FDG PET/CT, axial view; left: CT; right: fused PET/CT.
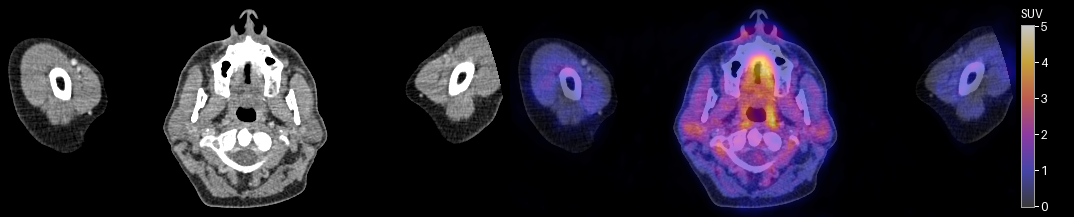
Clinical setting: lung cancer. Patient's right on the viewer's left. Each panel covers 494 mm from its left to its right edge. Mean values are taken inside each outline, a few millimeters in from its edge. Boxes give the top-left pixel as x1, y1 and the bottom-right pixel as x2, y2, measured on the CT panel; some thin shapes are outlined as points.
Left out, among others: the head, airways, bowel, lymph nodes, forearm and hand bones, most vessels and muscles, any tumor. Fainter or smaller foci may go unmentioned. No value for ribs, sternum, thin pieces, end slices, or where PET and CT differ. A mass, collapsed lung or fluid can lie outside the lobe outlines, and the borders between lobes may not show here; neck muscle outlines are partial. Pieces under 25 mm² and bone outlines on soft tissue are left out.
Level of the upper cervical spine.
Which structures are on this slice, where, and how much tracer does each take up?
Left humerus x1=449 y1=60 x2=474 y2=95: SUVmean 1.0. Right humerus, x1=50 y1=67 x2=70 y2=100, SUVmean 1.0. Cervical vertebrae (parts of two levels), outline 231,130 236,130 234,143 231,148 224,150 225,157 242,167 254,166 258,162 261,165 251,171 238,171 228,165 213,148 200,145 206,136 216,138 and x1=238 y1=130 x2=250 y2=145 and x1=254 y1=132 x2=270 y2=151 and x1=280 y1=136 x2=288 y2=143, SUVmean 2.1.
An area of increased uptake lies at the level of the upper neck, near the midline, in front of the spine, covering x1=233 y1=56 x2=267 y2=127; peak SUV 4.4 in this picture. Focal uptake at the level of the upper neck, near the midline, next to the spine, at x1=231 y1=119 x2=240 y2=127: peak SUV 3.8 in this picture. A focus of increased uptake lies at the level of the upper neck, near the midline, in front of the spine, at x1=232 y1=104 x2=238 y2=114; peak SUV 3.3 in this picture.